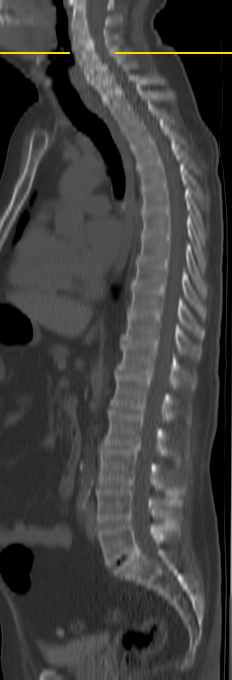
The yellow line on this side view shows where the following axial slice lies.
Level: C4.
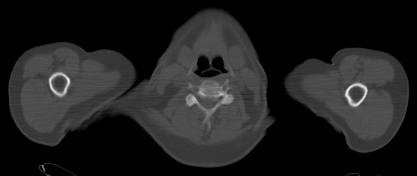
Axial CT, bone window.
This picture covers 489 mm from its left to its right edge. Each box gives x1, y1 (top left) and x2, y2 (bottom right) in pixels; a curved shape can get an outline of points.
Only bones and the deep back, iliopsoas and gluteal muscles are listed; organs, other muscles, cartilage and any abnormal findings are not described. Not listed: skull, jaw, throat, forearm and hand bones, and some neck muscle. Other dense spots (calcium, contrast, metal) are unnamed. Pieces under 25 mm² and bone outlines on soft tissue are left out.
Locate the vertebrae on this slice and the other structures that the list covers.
Anatomy:
C4 vertebra: x1=197 y1=80 x2=233 y2=107 and x1=203 y1=112 x2=213 y2=128 and x1=188 y1=84 x2=193 y2=88
Part of C5: x1=186 y1=94 x2=217 y2=114
Left humerus: x1=345 y1=82 x2=367 y2=107
Right humerus: x1=49 y1=71 x2=69 y2=97